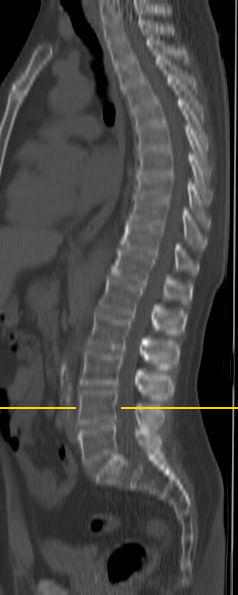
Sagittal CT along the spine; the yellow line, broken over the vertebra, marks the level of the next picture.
The slice is at L4.
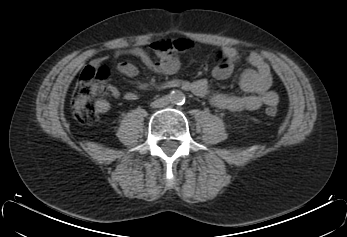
Transverse CT slice, soft-tissue window.
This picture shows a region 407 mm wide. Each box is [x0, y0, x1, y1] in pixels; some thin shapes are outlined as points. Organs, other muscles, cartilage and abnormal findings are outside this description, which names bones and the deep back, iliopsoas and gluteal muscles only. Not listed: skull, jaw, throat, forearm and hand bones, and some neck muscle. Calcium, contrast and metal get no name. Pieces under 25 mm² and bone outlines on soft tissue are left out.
On this slice:
- L4 vertebra: outline 164,109 179,111 186,120 191,139 205,148 191,148 187,154 176,157 171,163 171,177 167,177 167,163 159,155 148,150 142,153 133,149 147,140 153,114
- Left deep back muscles: [177, 155, 227, 200]
- Right deep back muscles: [112, 157, 165, 198]
- Left psoas: [194, 111, 224, 143]
- Right psoas: [119, 109, 144, 144]